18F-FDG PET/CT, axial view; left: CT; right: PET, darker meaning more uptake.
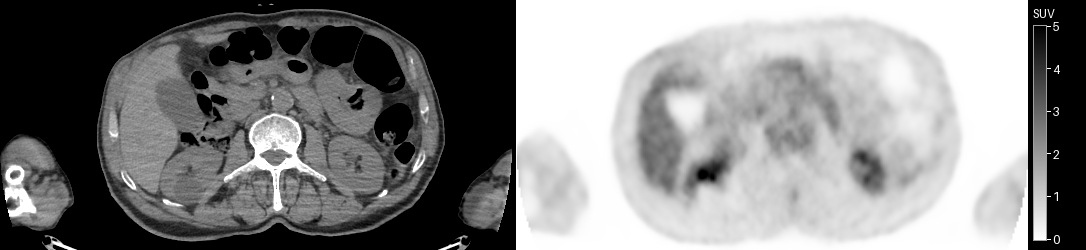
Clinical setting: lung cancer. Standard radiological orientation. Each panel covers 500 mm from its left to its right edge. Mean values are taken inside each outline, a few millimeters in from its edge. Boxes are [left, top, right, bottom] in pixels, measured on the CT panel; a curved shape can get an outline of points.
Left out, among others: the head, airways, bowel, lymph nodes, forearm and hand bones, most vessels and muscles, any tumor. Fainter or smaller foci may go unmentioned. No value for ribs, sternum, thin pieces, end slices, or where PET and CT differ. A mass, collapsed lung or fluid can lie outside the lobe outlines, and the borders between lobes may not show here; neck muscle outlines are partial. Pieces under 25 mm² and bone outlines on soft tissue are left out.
The slice passes through the abdomen.
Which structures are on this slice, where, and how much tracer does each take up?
Gallbladder, [157, 79, 202, 130], SUVmean 0.9, well below the liver. Left kidney at [329, 135, 384, 193]. Right kidney, [161, 149, 220, 201], SUVmean 2.4, similar to the liver. The liver is at [120, 45, 182, 191] and [195, 34, 228, 44], SUVmean 2.3. The pancreas is at [224, 85, 254, 101], SUVmean 1.6, below the liver. The stomach is at [320, 80, 376, 121], SUVmean 1.2, below the liver. Aorta, [271, 89, 293, 110], SUVmean 2.0, similar to the liver. Inferior vena cava at [232, 102, 257, 119]. The left deep back muscles are at [283, 178, 353, 222], SUVmean 0.8. The right deep back muscles are at [198, 178, 270, 222], SUVmean 0.8. The left psoas is at [304, 128, 324, 165], SUVmean 0.9. Right psoas [227, 133, 245, 165]: SUVmean 0.9. The vertebra is at outline 271,114 288,117 298,124 301,139 295,155 325,179 294,166 284,168 278,176 281,207 277,210 273,203 273,177 266,168 255,166 225,179 255,157 249,131 255,122, SUVmean 2.1. The right ribs are at [122, 171, 134, 189] and [164, 200, 180, 205]. Left rib: [414, 152, 424, 171].
On PET there is increased uptake at [181, 164, 204, 180], in or next to the right kidney (peak above SUV 5, the top of the scale).